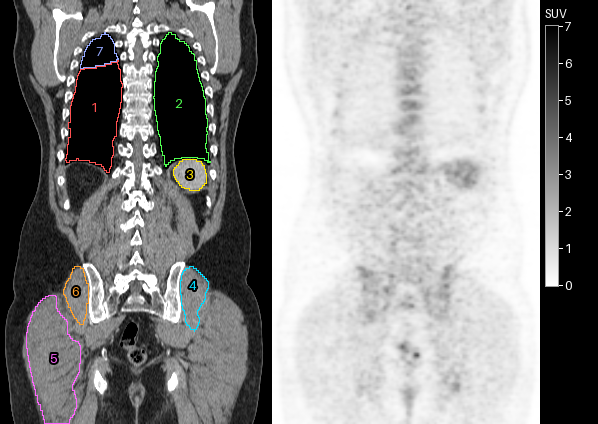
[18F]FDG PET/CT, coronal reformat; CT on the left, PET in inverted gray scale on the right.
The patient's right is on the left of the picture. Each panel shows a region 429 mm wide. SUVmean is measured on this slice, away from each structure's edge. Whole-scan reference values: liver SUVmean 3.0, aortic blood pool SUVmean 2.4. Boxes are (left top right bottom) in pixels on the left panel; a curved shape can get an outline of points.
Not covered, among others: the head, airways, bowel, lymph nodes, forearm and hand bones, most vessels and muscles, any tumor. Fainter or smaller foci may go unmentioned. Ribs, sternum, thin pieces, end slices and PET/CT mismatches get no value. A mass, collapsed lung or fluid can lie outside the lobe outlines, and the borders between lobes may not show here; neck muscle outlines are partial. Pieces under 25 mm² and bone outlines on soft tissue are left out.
The plane lies in the back part of the trunk.
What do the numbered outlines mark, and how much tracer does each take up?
1: right lower lobe, SUVmean 0.7, well below the liver
2: left lower lobe, SUVmean 0.6, well below the liver
3: spleen, SUVmean 2.5, below the liver
4: left gluteus medius, SUVmean 0.9
5: right gluteus maximus, SUVmean 0.7
6: right gluteus medius, SUVmean 0.8
7: right upper lobe, SUVmean 0.8, well below the liver
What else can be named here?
Left deep back muscles: (143 193 179 273) and (139 0 156 23); SUVmean 1.1
Right deep back muscles: (93 214 128 277) and (114 0 132 25) and (111 203 116 209); SUVmean 1.2
Left gluteus maximus: (190 295 244 423); SUVmean 0.8
Left ilium: (164 261 184 322); SUVmean 2.2
Left ischium: (167 371 177 391)
Right ilium: (82 263 104 322); SUVmean 2.0
Right ischium: (93 370 106 393); SUVmean 1.2
Sacrum: (122 283 166 318) and (103 283 127 318); SUVmean 1.9
Left scapula: outline 186,0 191,0 194,4 200,4 200,0 212,0 213,2 212,22 216,36 217,54 216,67 213,72 211,72 211,68 215,63 215,38 212,26 206,13 202,10 190,10; SUVmean 1.0
Right scapula: outline 56,6 65,13 80,13 81,17 78,22 76,18 72,20 66,18 59,26 55,56 56,70 60,75 63,75 64,80 59,80 54,67 56,23 53,18 53,9; SUVmean 1.1
Vertebrae (parts of 18 levels): (132 0 136 1) and (133 8 138 14) and (131 17 141 25) and (117 24 155 38) and (125 38 133 46) and (142 38 149 46) and (129 49 133 67) and (142 53 146 67) and (126 68 147 82) and (125 83 147 97) and (125 98 149 112) and (126 114 149 128) and (126 129 147 142) and (125 144 131 157) and (143 144 149 157) and (122 161 133 179) and (142 165 152 187) and (121 180 147 209) and (129 182 130 187) and (147 182 152 192) and (121 201 126 209) and (148 201 152 209) and (124 210 144 230) and (120 223 124 230) and (129 231 141 245) and (129 251 142 264) and (118 270 153 282); SUVmean 2.3
Right ribs: (106 26 116 31) and (82 32 91 40) and (115 41 122 46) and (73 47 80 55) and (120 53 126 59) and (70 60 76 68) and (123 64 127 74) and (67 77 73 85) and (123 79 125 85) and (65 92 70 102) and (62 109 67 121) and (120 124 125 136) and (61 128 67 140) and (118 144 124 155) and (57 150 62 160) and (112 169 120 177) and (57 176 62 185) and (64 199 67 209)
Left ribs: (157 24 166 31) and (180 28 193 37) and (152 38 158 44) and (194 43 200 50) and (148 53 153 61) and (198 56 204 65) and (147 64 151 74) and (201 71 208 80) and (147 79 150 87) and (206 86 211 97) and (148 96 150 100) and (207 105 212 115) and (209 124 214 134) and (149 126 152 134) and (150 144 155 155) and (211 146 216 157) and (154 167 160 173) and (211 171 215 179) and (208 197 210 205)